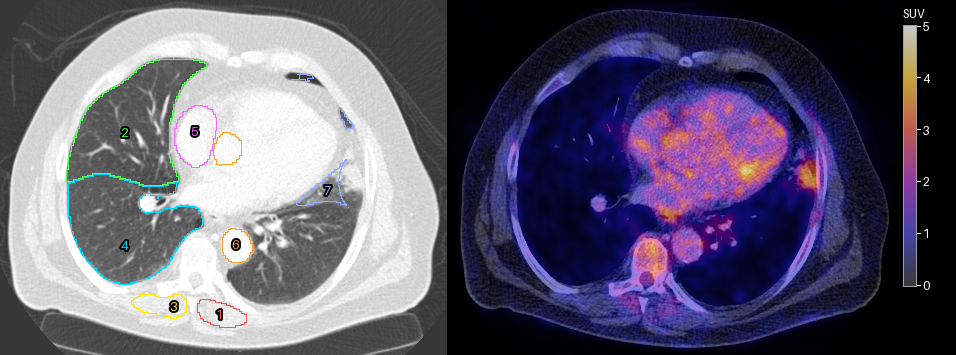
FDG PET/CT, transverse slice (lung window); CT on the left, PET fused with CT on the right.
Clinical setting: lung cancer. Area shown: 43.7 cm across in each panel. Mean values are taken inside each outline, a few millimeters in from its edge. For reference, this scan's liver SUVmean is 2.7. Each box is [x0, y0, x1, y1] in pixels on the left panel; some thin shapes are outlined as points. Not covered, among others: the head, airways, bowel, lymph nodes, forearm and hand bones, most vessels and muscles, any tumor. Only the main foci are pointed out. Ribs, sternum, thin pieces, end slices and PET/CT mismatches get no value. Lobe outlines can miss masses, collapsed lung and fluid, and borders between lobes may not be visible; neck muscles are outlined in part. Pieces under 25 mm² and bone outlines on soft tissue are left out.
Thoracic level.
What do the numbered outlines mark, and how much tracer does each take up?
1: left deep back muscles, SUVmean about 1.2
2: right middle lobe, SUVmean about 0.6, well below the liver
3: right deep back muscles, SUVmean about 1.0
4: right lower lobe, SUVmean about 0.5, well below the liver
5: right atrium, SUVmean about 1.9, below the liver
6: aorta, SUVmean about 2.0, below the liver
7: left upper lobe
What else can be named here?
Left lower lobe: [227, 202, 358, 304]; SUVmean about 0.7, well below the liver
Myocardium: outline 303,114 316,114 335,129 335,155 318,181 301,195 287,201 271,201 268,192 292,185 319,161 327,145 327,136 312,124 293,128 270,145 259,145 248,136 283,117; SUVmean about 2.2, below the liver
Left atrium: [188, 166, 267, 211]; SUVmean about 2.0, below the liver
Left ventricle: [240, 125, 326, 191]; SUVmean about 2.4, similar to the liver
Right ventricle: [213, 88, 315, 135]; SUVmean about 1.8, below the liver
Sternum: [230, 57, 239, 65]
Vertebrae (parts of two levels): [159, 239, 215, 295] and [188, 297, 196, 310]; SUVmean about 2.6
Right ribs: outline 103,75 110,75 109,77 114,82 118,82 100,92 90,101 83,102 and [57, 146, 67, 179] and outline 62,217 78,252 93,272 106,283 127,289 127,292 106,292 86,276 66,241
Left ribs: [365, 151, 375, 202] and outline 362,229 364,229 363,239 352,264 330,290 322,295 333,284 340,263 344,261 354,239 and outline 217,274 237,298 254,310 251,312 245,310 229,301 214,282
A focus of increased uptake lies in the chest, left of the midline, next to a left rib, at [354, 173, 363, 179]; peak SUV 3.9 in this picture.